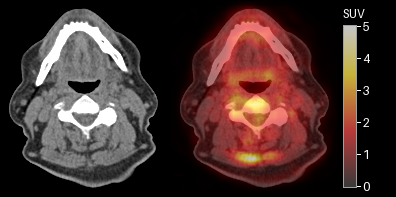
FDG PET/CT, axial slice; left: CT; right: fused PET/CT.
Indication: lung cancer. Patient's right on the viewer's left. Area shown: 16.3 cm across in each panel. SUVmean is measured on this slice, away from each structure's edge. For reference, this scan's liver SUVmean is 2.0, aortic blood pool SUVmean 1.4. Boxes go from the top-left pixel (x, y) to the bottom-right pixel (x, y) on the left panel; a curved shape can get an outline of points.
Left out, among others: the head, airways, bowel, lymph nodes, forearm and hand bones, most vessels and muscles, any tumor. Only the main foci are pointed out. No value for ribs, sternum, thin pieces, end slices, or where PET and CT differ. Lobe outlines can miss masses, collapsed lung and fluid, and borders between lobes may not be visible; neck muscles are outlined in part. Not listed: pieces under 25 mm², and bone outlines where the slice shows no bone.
Level of the middle cervical spine.
| Structure | Location |
|---|---|
| cervical vertebrae (parts of two levels) | outline (82, 95) (91, 98) (97, 110) (80, 113) (72, 110) (71, 116) (79, 125) (91, 126) (101, 112) (112, 120) (111, 124) (99, 122) (90, 128) (87, 137) (71, 121) (59, 119) (61, 109) (55, 107) (61, 103) (61, 110) (69, 112) and (102, 108) to (115, 122) |
A focus of increased uptake lies at the level of the middle of the neck, near the midline, behind the spine, at (66, 153) to (90, 162); peak above the display maximum of SUV 5. There is a focus of increased uptake at the level of the middle of the neck, right of the midline, next to the spine (SUV up to 3.3 here), at (60, 95) to (78, 111). Uptake next to a vertebra can come from degenerative change or muscle, though infection, inflammation or a tumor can look alike.